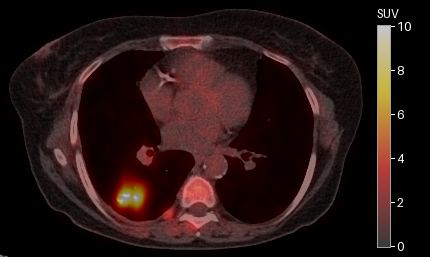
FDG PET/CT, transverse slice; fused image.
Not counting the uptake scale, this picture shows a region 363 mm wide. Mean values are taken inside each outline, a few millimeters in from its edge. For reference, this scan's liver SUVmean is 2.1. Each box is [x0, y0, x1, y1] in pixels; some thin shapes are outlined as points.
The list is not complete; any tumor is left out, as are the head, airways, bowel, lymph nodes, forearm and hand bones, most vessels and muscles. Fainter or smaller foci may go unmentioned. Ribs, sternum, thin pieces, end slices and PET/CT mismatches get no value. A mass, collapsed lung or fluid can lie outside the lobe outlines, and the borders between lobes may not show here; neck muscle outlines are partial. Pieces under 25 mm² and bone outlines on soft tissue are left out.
Chest.
The left lower lobe is at [216, 133, 312, 221], SUVmean 0.5, well below the liver. Right lower lobe [83, 130, 159, 205] and [124, 152, 193, 219]: SUVmean 0.7, well below the liver. Right middle lobe, [77, 52, 162, 146], SUVmean 0.5, well below the liver. The left upper lobe is at [236, 56, 312, 143], SUVmean 0.5, well below the liver. Myocardium, [200, 72, 255, 126], SUVmean 1.2, below the liver. The left atrium is at [163, 110, 221, 151], SUVmean 1.4, below the liver. The right atrium is at [139, 73, 173, 120], SUVmean 1.4, below the liver. Left ventricle: [197, 84, 242, 120]. Right ventricle, [171, 53, 227, 89], SUVmean 1.4, below the liver. Aorta [203, 153, 227, 177] and [174, 90, 195, 114]: SUVmean 1.6, below the liver. The left deep back muscles are at [203, 224, 239, 238], SUVmean 0.9. The right deep back muscles are at [159, 222, 193, 238], SUVmean 1.7 away from the focus. The right scapula is at [55, 149, 65, 164]. Sternum: [166, 37, 202, 48]. The vertebra is at [182, 176, 215, 206] and [180, 215, 216, 226], SUVmean 3.5. Right ribs at [79, 61, 99, 83] and [71, 112, 76, 144] and outline 77,155 78,155 79,157 81,158 81,160 82,161 82,166 84,167 84,171 85,172 85,174 87,175 87,178 89,179 90,185 92,186 92,188 93,189 93,192 95,193 96,198 98,199 99,205 102,207 102,209 104,210 105,214 109,216 110,218 112,218 108,217 107,215 103,214 103,213 101,211 100,211 99,207 97,206 95,203 94,203 93,199 90,197 90,195 88,194 88,192 86,191 85,186 83,185 83,181 82,180 82,178 80,177 79,169 77,168. Left ribs: [265, 52, 289, 64] and [305, 89, 318, 114] and outline 313,155 315,161 306,191 292,211 279,221 290,208 304,183 308,165.
A focus of increased uptake lies in the right lung field, in or next to the right lower lobe, at [114, 178, 147, 212]; peak above SUV 10, the top of the scale. Focal uptake in the chest, right of the midline, next to the right lower lobe, at [165, 209, 173, 218]: peak SUV 3.8 in this picture. There is a focus of increased uptake at the edge of the right deep back muscles (peak SUV 3.6 in this picture), at [188, 222, 196, 229]. At the edge of a vertebra, degenerative change or muscle can take up FDG; infection, inflammation or a tumor can look the same.